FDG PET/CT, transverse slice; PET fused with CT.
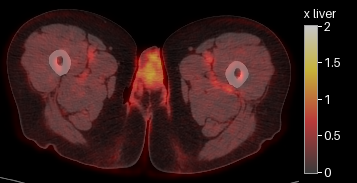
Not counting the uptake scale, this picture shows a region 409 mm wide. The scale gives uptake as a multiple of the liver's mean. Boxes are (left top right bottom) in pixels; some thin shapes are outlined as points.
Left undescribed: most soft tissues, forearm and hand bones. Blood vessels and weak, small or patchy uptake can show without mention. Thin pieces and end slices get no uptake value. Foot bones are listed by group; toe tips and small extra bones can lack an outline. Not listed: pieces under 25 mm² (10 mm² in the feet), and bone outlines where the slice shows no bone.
The slice passes through the thighs.
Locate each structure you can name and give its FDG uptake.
Structures:
Left gluteus maximus: (210 117 250 155); about 0.2 x liver
Right gluteus maximus: (57 124 79 138)
Left femur: (225 61 247 87); about 0.3 x liver
Right femur: (49 49 70 75); about 0.3 x liver